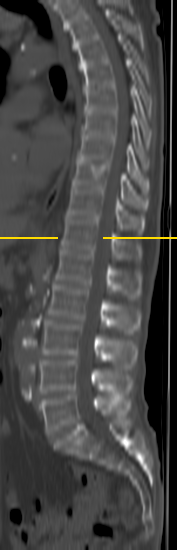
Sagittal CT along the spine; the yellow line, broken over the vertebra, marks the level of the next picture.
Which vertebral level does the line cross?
The line crosses the T12 vertebral body.
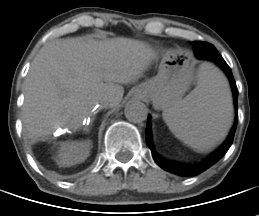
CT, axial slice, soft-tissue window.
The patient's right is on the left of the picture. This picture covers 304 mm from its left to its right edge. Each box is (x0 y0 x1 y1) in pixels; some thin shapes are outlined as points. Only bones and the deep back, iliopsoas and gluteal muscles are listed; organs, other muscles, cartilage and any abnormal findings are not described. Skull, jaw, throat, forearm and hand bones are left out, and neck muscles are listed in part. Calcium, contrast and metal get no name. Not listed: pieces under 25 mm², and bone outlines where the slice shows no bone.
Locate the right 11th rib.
At (58 182 72 187).
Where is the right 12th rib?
At (92 158 103 172).
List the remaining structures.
Right 8th rib: (18 94 22 106)
Right 7th rib: (21 63 28 76)
Left 7th rib: (222 52 232 67)
Left 12th rib: (148 157 158 168)
Left 9th rib: (238 109 242 121)
Left 8th rib: (237 81 241 91)
Left 11th rib: (183 178 196 184)
T12 vertebra: (103 122 146 175)
Right 10th rib: (27 155 41 174)
Right 9th rib: (16 120 20 136)
Left deep back muscles: (129 171 178 191)
Right deep back muscles: (78 173 120 192)
Left 10th rib: (224 145 234 159)